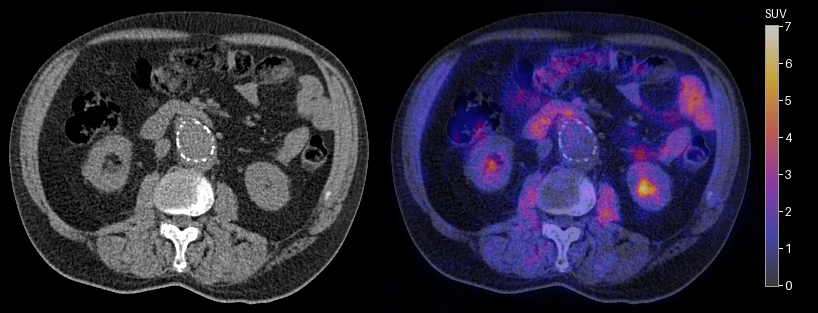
FDG PET/CT, transverse slice; CT on the left, PET fused with CT on the right.
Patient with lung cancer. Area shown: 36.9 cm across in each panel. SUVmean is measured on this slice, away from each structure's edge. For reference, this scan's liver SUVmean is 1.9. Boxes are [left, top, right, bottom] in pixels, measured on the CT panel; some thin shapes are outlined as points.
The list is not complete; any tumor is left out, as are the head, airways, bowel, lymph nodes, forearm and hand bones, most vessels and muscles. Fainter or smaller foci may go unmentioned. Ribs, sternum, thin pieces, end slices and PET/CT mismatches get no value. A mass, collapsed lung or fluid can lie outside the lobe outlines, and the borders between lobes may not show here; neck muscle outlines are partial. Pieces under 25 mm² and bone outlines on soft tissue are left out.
Abdominal level.
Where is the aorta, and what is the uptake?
At [177, 119, 213, 164]; SUVmean about 1.4, below the liver.
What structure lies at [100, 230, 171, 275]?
Right deep back muscles, SUVmean about 1.4.
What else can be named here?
Vertebrae (parts of two levels): outline 201,181 205,181 211,189 211,206 197,216 169,213 169,210 194,206 198,202 196,187 and [159, 224, 166, 232] and [164, 226, 195, 269]; SUVmean about 1.2
Left deep back muscles: [189, 236, 260, 281]; SUVmean about 0.9
Inferior vena cava: [154, 139, 170, 157]; SUVmean about 1.2, below the liver
Left psoas: [215, 185, 236, 223]; SUVmean about 2.9
Left kidney: [245, 162, 288, 209]; SUVmean about 2.5, above the liver
Right psoas: [135, 176, 154, 218]; SUVmean about 2.3
Right kidney: [83, 136, 131, 191]; SUVmean about 1.6, below the liver
Increased uptake in or close to the left kidney lies at [256, 179, 272, 195]; peak SUV 6.2 in this picture. On PET there is increased uptake at [107, 162, 111, 168], in or next to the right kidney (peak SUV 4.5 in this picture).